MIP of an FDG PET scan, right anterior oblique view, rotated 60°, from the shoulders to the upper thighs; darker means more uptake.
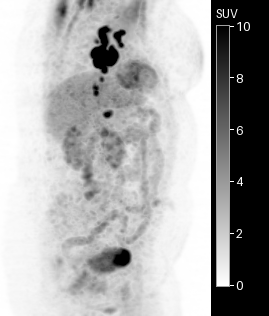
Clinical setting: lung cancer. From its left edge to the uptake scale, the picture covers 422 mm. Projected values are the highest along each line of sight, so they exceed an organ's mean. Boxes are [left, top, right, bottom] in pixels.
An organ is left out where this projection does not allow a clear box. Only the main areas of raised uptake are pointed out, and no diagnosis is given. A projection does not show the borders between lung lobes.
| Structure | Location | Uptake |
|---|---|---|
| heart | [94, 51, 162, 93] | SUV up to 8.1 here |
| liver | [44, 70, 148, 160] | around SUV 3.8 as projected |
| right kidney | [58, 116, 93, 174] | SUV up to 7.0 here |
| left kidney | [96, 120, 129, 174] | SUV up to 7.1 here |
| bladder | [85, 246, 132, 276] | peak above the display maximum of SUV 10 |
An area of increased uptake lies in the chest, covering [88, 24, 119, 74]; peak above the display maximum of SUV 10. Focal uptake in the chest, near the midline, at [91, 82, 99, 96]: peak above the display maximum of SUV 10. A focus of increased uptake lies at the level of the chest, 14 cm right of the midline, at [55, 0, 69, 25]; SUV up to 8.9 here. A focus of increased uptake lies in the lower chest or upper abdomen, left of the midline, at [97, 75, 103, 82]; SUV up to 8.9 here. There is a focus of increased uptake over the left paraspinal muscles (SUV up to 8.2 here), at [85, 0, 96, 10]. Focal uptake over the right paraspinal muscles, at [75, 0, 86, 10]: SUV up to 7.0 here.
Further increased uptake at [82, 162, 93, 184] and [84, 189, 98, 199] (brightest of these: SUV up to 7.2 here) lies outside the named organs, though on this projection it may overlap them. There is also increased uptake at [102, 109, 114, 118] on this projection (peak above the display maximum of SUV 10).